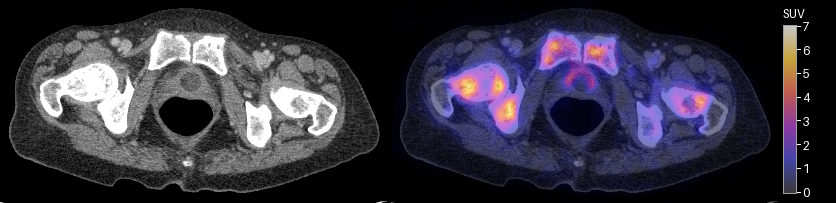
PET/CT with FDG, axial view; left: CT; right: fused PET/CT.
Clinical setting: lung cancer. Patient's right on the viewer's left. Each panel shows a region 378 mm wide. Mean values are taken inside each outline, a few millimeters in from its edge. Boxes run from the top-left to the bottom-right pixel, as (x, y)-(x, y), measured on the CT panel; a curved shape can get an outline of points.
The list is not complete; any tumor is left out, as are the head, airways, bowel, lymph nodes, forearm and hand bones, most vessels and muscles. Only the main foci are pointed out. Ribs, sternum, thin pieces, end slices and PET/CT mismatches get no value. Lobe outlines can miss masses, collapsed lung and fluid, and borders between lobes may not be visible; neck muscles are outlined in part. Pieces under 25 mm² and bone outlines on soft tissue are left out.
The slice passes through the pelvis.
On this slice:
- Right femoral artery: (111, 37)-(118, 45)
- Right femoral vein: (121, 40)-(130, 50)
- Left gluteus maximus: (207, 139)-(323, 173); mean SUV 0.5
- Right gluteus maximus: (59, 123)-(164, 170); mean SUV 0.6
- Left iliopsoas muscle: (278, 62)-(304, 85); mean SUV 0.9
- Right iliopsoas muscle: (80, 42)-(109, 58); mean SUV 0.8
- Left pubis: (192, 36)-(227, 75); mean SUV 3.5
- Left ischium: (246, 102)-(271, 147); mean SUV 1.6
- Right pubis: (148, 32)-(190, 69); mean SUV 3.2
- Right acetabulum and ischium: (97, 81)-(133, 133); mean SUV 4.0
- Left femur: (270, 86)-(336, 134); mean SUV 1.9
- Right femur: (40, 63)-(117, 115); mean SUV 2.3 outside the focus
A focus of increased uptake lies in the right femur, at (71, 80)-(83, 94); SUV up to 6.0 here.